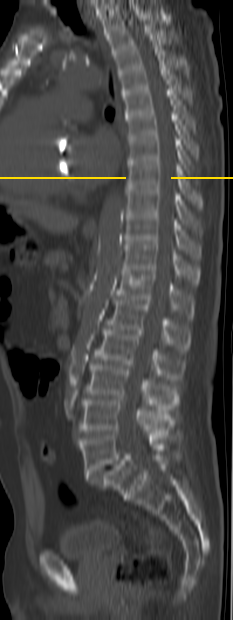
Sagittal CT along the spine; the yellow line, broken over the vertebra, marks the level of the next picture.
The slice is at T8.
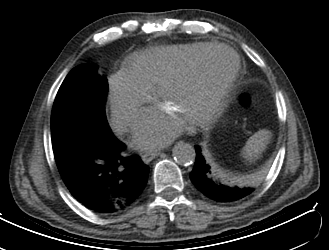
Axial CT, soft-tissue window.
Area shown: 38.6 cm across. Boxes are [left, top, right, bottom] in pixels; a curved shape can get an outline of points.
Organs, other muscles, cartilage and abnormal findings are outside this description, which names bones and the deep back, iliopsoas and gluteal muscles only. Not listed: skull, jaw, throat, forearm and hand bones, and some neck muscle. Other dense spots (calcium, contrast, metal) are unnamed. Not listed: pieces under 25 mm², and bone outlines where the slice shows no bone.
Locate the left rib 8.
Outline 281,149 284,153 280,168 272,182 264,190 266,187 265,181.
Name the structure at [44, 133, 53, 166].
Right rib 7.
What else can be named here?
Right rib 8: outline 60,191 93,214 101,223 94,222 78,214 62,197
Left rib 7: [276, 92, 285, 121]
Part of T7: [169, 211, 173, 219]
Sternum: [146, 27, 152, 30]
Left paraspinal muscles: [175, 206, 208, 225]
Left rib 6: [245, 47, 263, 66]
T8: [154, 160, 183, 192] and [149, 197, 193, 208]
Right paraspinal muscles: [135, 208, 165, 228]
Right rib 6: [48, 73, 64, 103]